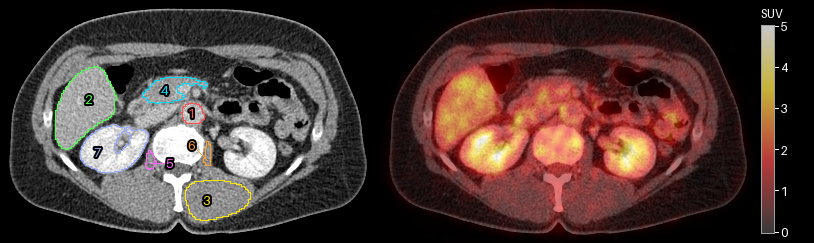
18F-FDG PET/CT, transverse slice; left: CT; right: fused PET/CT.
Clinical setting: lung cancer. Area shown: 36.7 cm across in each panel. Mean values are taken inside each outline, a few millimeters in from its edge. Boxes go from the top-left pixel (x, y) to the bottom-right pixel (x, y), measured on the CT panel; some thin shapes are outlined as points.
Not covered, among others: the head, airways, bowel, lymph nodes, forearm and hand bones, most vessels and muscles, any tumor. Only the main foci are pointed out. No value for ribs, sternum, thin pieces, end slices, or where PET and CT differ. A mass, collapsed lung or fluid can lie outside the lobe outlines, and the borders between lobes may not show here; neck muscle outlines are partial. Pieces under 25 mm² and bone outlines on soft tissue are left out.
Abdomen.
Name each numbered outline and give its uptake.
1: aorta, mean SUV 1.9
2: liver, mean SUV 2.6
3: left paraspinal muscles, mean SUV 0.9
4: pancreas, mean SUV 1.9
5: right psoas muscle
6: left psoas muscle
7: right kidney, mean SUV 3.2
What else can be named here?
Left kidney: (223, 127) to (276, 177); mean SUV 2.8
IVC: (145, 104) to (171, 123); mean SUV 1.9
Portal or splenic vein: (178, 84) to (188, 92)
Right paraspinal muscles: (103, 181) to (173, 219); mean SUV 0.8
Vertebra: (152, 124) to (202, 163) and outline (165, 175) (173, 175) (175, 178) (182, 175) (190, 177) (181, 186) (181, 211) (174, 209) (174, 186) (165, 180); mean SUV 2.6
Right ribs: (45, 112) to (51, 123) and (60, 155) to (76, 169)
Left ribs: (312, 130) to (321, 139) and (288, 157) to (302, 172)
On PET there is increased uptake at (243, 154) to (248, 165), in or next to the left kidney (SUV up to 4.6 here). Increased uptake in or close to the right kidney lies at (96, 135) to (108, 149) and (112, 151) to (123, 160); brightest of these: peak above the display maximum of SUV 5.